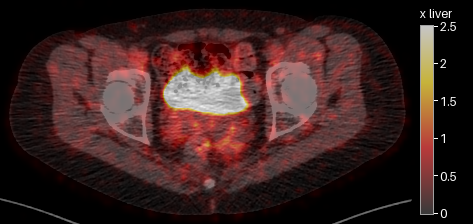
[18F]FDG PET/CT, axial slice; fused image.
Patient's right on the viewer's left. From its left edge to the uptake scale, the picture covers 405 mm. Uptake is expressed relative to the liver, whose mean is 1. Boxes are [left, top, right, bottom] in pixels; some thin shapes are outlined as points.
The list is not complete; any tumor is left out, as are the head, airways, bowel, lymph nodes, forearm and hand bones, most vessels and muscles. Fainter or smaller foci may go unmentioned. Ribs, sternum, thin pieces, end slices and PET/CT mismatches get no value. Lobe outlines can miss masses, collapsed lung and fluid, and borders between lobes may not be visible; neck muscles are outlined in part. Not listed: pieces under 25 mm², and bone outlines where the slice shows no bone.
Pelvic level.
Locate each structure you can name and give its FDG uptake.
Outlined structures:
- Left external iliac or femoral artery: [273, 41, 281, 50]
- Right external iliac or femoral artery: [128, 45, 137, 55]
- Left external iliac or femoral vein: [265, 45, 277, 58]
- Right external iliac or femoral vein: [136, 51, 147, 63]
- Left gluteus maximus: outline 358,107 363,111 363,120 350,137 272,177 246,186 234,184 236,174 245,168 263,161 279,148 309,138; mean uptake 0.3 times the liver's
- Right gluteus maximus: outline 57,111 85,130 173,171 184,182 184,189 168,189 145,180 68,143 57,132; mean uptake 0.2 times the liver's
- Left gluteus medius: [325, 61, 358, 121]; mean uptake 0.3 times the liver's
- Right gluteus medius: [50, 64, 87, 124]; mean uptake 0.3 times the liver's
- Left gluteus minimus: [318, 54, 340, 113]; mean uptake 0.4 times the liver's
- Right gluteus minimus: outline 81,73 95,99 103,121 96,118 87,102 77,92 77,82
- Left iliopsoas: [278, 33, 318, 61]; mean uptake 0.4 times the liver's
- Right iliopsoas: [94, 41, 137, 67]; mean uptake 0.4 times the liver's
- Left ilium and acetabulum: [265, 61, 315, 140]; mean uptake 0.3 times the liver's
- Right ilium and acetabulum: [102, 68, 150, 144]; mean uptake 0.2 times the liver's
- Coccyx or lowest sacrum: [204, 179, 213, 187]
- Left femur: [280, 73, 318, 108]; mean uptake 0.1 times the liver's
- Right femur: [100, 82, 135, 112]; mean uptake 0.1 times the liver's
There is increased uptake at [164, 69, 246, 113] (peak above 2.5 times the liver's mean, the top of the scale).